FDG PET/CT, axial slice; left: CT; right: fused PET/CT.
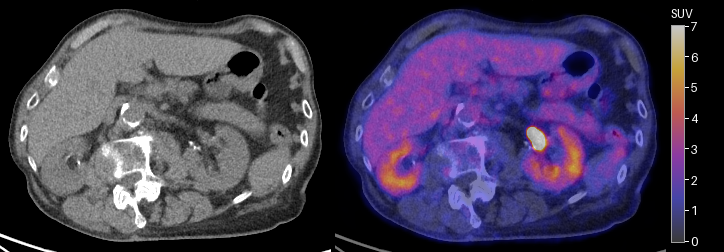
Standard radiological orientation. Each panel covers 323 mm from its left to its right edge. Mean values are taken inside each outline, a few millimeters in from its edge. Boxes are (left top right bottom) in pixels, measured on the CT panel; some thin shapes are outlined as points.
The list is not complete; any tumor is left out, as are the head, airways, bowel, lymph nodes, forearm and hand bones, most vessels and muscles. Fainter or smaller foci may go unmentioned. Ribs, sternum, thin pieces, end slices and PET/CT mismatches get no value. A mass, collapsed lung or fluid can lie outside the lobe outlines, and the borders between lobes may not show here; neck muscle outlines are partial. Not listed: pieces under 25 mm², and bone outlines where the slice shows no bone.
Abdomen.
[{"structure": "left kidney", "location": "(183 127 248 189)", "uptake": "SUVmean 3.8"}, {"structure": "right kidney", "location": "(42 138 82 194)", "uptake": "SUVmean 4.1"}, {"structure": "liver", "location": "outline 120,28 162,35 228,39 241,45 242,49 216,69 198,75 165,74 153,60 148,61 144,65 142,80 116,82 111,106 93,129 58,141 41,163 37,163 28,149 29,122 35,108 60,81 63,68 78,51 92,39", "uptake": "SUVmean 2.5"}, {"structure": "pancreas", "location": "(157 79 198 95)", "uptake": "SUVmean 2.0"}, {"structure": "spleen", "location": "(248 147 290 195)", "uptake": "SUVmean 1.8"}, {"structure": "stomach", "location": "(206 50 262 92)", "uptake": "SUVmean 1.4"}, {"structure": "aorta", "location": "(120 99 144 126)", "uptake": "SUVmean 2.1"}, {"structure": "inferior vena cava", "location": "(103 107 114 123)"}, {"structure": "portal and splenic vein", "location": "(146 84 162 95) and (182 96 187 101)"}, {"structure": "left deep back muscles", "location": "(146 190 207 225)", "uptake": "SUVmean 0.8"}, {"structure": "right deep back muscles", "location": "(66 202 133 231)", "uptake": "SUVmean 0.9"}, {"structure": "left psoas", "location": "(165 140 185 178)", "uptake": "SUVmean 0.9"}, {"structure": "right psoas", "location": "(86 164 104 193)", "uptake": "SUVmean 0.9"}, {"structure": "vertebrae (parts of two levels)", "location": "(102 137 162 199) and (113 185 121 207) and (136 187 150 199) and (119 192 145 227)", "uptake": "SUVmean 1.7"}, {"structure": "right ribs", "location": "(45 78 55 85) and (27 94 37 108) and (20 126 26 140) and (28 157 35 170)"}, {"structure": "left ribs", "location": "(303 101 311 117) and (301 131 307 145) and (283 166 291 182) and (234 193 249 203)"}]
On PET there is increased uptake at (191 126 212 151), (215 166 224 178) and (231 144 245 175), in or next to the left kidney (brightest of these: peak above SUV 7, the top of the scale). On PET there is increased uptake at (47 147 79 187), in or next to the right kidney (peak SUV 5.4 in this picture).